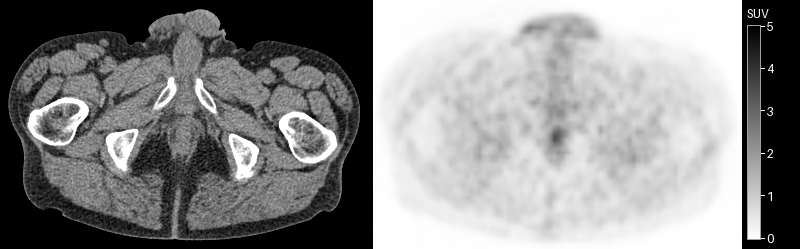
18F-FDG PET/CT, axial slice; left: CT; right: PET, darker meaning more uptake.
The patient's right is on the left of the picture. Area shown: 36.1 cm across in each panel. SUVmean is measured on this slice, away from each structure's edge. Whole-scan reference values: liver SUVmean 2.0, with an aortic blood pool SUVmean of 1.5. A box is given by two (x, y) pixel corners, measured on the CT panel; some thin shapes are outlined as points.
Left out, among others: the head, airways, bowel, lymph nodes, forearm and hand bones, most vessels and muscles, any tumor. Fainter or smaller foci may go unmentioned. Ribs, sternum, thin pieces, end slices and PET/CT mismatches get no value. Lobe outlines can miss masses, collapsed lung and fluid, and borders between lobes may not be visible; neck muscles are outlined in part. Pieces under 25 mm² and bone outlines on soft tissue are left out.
Pelvic level.
Outlined structures:
- Left gluteus maximus: (191, 169)-(324, 227); SUVmean 0.8
- Right gluteus maximus: (43, 156)-(157, 225); SUVmean 0.8
- Left iliopsoas: (274, 86)-(302, 108); SUVmean 0.9
- Right iliopsoas: (68, 74)-(97, 96); SUVmean 0.9
- Left ischium: (228, 134)-(257, 179); SUVmean 1.3
- Left pubic bone: (194, 79)-(216, 116); SUVmean 1.3
- Right ischium: (106, 129)-(137, 170); SUVmean 1.4
- Right pubic bone: (152, 77)-(176, 110)
- Left femur: (279, 111)-(335, 162); SUVmean 0.6
- Right femur: (28, 97)-(88, 145); SUVmean 0.6